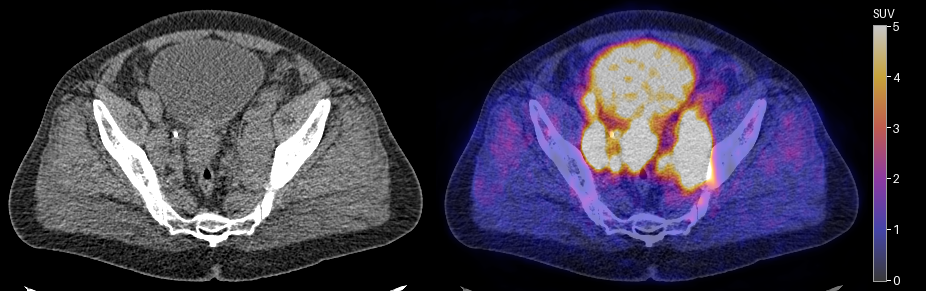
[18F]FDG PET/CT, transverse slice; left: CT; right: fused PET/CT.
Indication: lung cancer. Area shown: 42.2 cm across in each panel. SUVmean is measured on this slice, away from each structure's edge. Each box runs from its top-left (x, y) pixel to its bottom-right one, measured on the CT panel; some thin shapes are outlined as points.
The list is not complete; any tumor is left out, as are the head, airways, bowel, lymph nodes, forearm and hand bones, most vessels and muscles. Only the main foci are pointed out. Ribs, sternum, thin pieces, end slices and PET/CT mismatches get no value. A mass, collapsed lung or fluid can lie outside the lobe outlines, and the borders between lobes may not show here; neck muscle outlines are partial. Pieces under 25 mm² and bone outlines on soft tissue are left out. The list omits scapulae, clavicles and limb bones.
Pelvic level.
The left iliac artery is at (263, 90) to (278, 111). The right iliac artery is at (137, 89) to (149, 103). Left iliac vein: (254, 105) to (270, 132). Right iliac vein at (143, 96) to (159, 120) and (150, 133) to (164, 144). The left gluteus maximus is at (254, 181) to (387, 248), SUVmean 1.0. Right gluteus maximus (39, 181) to (167, 248): SUVmean 0.9. Left gluteus medius, (299, 109) to (384, 194), SUVmean 1.2. Right gluteus medius (42, 109) to (130, 195): SUVmean 1.2. The left gluteus minimus is at outline (337, 104) (349, 104) (352, 114) (332, 146) (315, 163) (308, 163) (327, 131) (331, 112), SUVmean 0.9. The right gluteus minimus is at outline (80, 102) (89, 105) (99, 137) (118, 164) (118, 172) (100, 160) (91, 144) (80, 115), SUVmean 1.1. Left iliopsoas, (271, 82) to (329, 138), SUVmean 1.0. Right iliopsoas (96, 87) to (147, 143): SUVmean 1.1. Left hip bone outline (321, 100) (328, 100) (329, 101) (329, 110) (328, 111) (328, 116) (326, 117) (325, 120) (325, 127) (323, 128) (322, 136) (320, 137) (319, 143) (317, 144) (316, 148) (311, 152) (311, 154) (300, 164) (300, 166) (297, 169) (296, 173) (294, 174) (294, 176) (288, 182) (284, 183) (279, 188) (275, 188) (271, 190) (273, 192) (273, 199) (271, 200) (270, 211) (268, 212) (268, 214) (265, 217) (263, 217) (263, 207) (261, 206) (263, 205) (264, 198) (266, 197) (266, 195) (272, 189) (272, 166) (274, 165) (275, 151) (277, 150) (277, 147) (281, 143) (283, 143) (286, 140) (288, 140) (292, 135) (296, 134) (303, 127) (304, 123) (309, 119) (310, 115) (315, 110) (315, 108) (317, 107) (317, 104): SUVmean 1.1. The right hip bone is at outline (94, 100) (104, 104) (117, 128) (144, 152) (159, 190) (160, 219) (149, 213) (143, 195) (103, 145) (92, 105), SUVmean 1.1. The sacrum is at (163, 201) to (260, 246), SUVmean 0.9.
Further areas of uptake in the abdomen or pelvis: (146, 42) to (257, 172) and (221, 109) to (276, 189); highest among them: peak above SUV 5, the top of the scale.